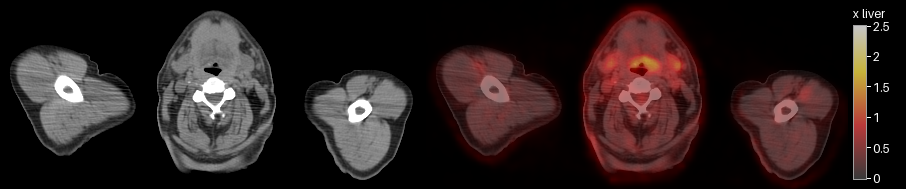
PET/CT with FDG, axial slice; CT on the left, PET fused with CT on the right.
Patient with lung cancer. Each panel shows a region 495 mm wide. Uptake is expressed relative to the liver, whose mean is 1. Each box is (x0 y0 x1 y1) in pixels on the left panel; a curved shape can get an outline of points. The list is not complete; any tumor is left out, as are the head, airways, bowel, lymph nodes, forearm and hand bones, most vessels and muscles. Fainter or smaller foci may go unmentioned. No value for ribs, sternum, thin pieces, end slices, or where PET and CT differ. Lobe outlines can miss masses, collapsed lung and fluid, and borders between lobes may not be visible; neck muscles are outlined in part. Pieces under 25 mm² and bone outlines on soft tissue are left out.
Middle of the neck.
Left humerus, (348 100 371 121), mean uptake 0.4 times the liver's. The right humerus is at (55 76 81 101), mean uptake 0.3 times the liver's. The cervical vertebrae (parts of two levels) are at (206 78 218 83) and outline 218,81 223,83 224,91 231,88 233,94 225,95 223,90 213,92 203,91 204,98 197,101 194,100 194,94 196,91 202,92 205,83 209,88 213,89 218,86 and (200 95 233 118).
A focus of increased uptake lies in the middle of the neck, near the midline, in front of the spine, at (216 58 229 66); peak uptake 1.6 times the liver's mean.